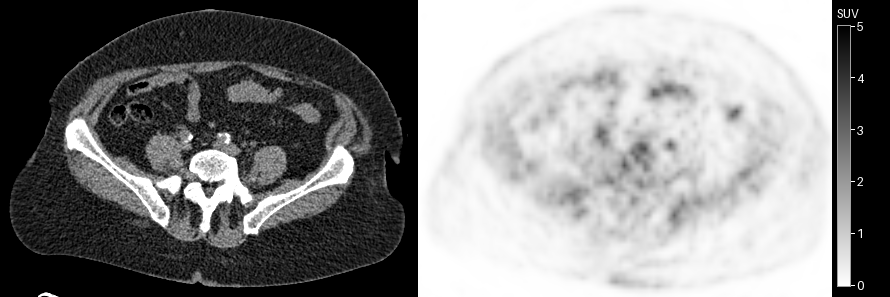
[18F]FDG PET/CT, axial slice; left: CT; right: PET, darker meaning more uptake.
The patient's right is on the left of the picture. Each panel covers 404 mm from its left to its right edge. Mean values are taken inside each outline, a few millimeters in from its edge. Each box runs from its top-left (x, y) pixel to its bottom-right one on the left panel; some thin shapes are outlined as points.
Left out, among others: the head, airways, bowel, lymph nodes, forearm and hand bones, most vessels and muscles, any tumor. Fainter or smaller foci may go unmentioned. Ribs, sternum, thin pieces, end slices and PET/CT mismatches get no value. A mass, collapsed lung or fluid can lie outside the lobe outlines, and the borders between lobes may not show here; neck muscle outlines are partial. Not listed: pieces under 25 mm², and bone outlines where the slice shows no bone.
The slice passes through the pelvis.
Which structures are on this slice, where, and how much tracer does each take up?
[{"structure": "left iliac artery", "location": "(217, 133) to (231, 143)"}, {"structure": "right iliac artery", "location": "(180, 130) to (191, 141)"}, {"structure": "left iliac vein", "location": "(214, 141) to (241, 155)"}, {"structure": "right iliac vein", "location": "(180, 141) to (190, 149)"}, {"structure": "left deep back muscles", "location": "(212, 210) to (241, 246)", "uptake": "SUVmean about 0.8"}, {"structure": "right deep back muscles", "location": "(171, 201) to (201, 238)", "uptake": "SUVmean about 0.7"}, {"structure": "right gluteus maximus", "location": "(132, 222) to (145, 226)"}, {"structure": "left gluteus medius", "location": "(265, 185) to (342, 229)", "uptake": "SUVmean about 0.9"}, {"structure": "right gluteus medius", "location": "outline (72, 153) (82, 154) (121, 182) (142, 202) (145, 212) (132, 212) (83, 186) (68, 166) (68, 154)", "uptake": "SUVmean about 0.9"}, {"structure": "left psoas", "location": "(251, 147) to (284, 183)", "uptake": "SUVmean about 1.0"}, {"structure": "left iliacus", "location": "outline (326, 151) (328, 151) (327, 161) (311, 177) (284, 192) (271, 193) (271, 190) (283, 182) (304, 178) (306, 174) (315, 170)"}, {"structure": "right psoas", "location": "(146, 134) to (181, 167)", "uptake": "SUVmean about 1.1"}, {"structure": "right iliacus", "location": "(114, 158) to (145, 175)"}, {"structure": "left ilium", "location": "outline (337, 145) (342, 145) (353, 161) (352, 172) (344, 183) (328, 184) (303, 193) (272, 212) (259, 225) (256, 234) (245, 234) (243, 219) (246, 214) (255, 210) (263, 199) (288, 193) (310, 181) (328, 163)", "uptake": "SUVmean about 1.5"}, {"structure": "right ilium", "location": "outline (75, 118) (84, 119) (93, 140) (117, 167) (150, 181) (168, 208) (167, 226) (155, 221) (142, 199) (110, 170) (81, 150) (68, 147) (66, 127)", "uptake": "SUVmean about 1.4"}, {"structure": "sacrum", "location": "(157, 176) to (181, 193) and (245, 194) to (251, 201)"}, {"structure": "vertebra", "location": "(189, 150) to (247, 193) and outline (196, 188) (201, 188) (206, 199) (210, 199) (217, 188) (222, 188) (230, 199) (216, 204) (208, 216) (207, 230) (200, 226) (203, 220) (202, 207) (186, 197) (189, 191)", "uptake": "SUVmean about 1.8"}]